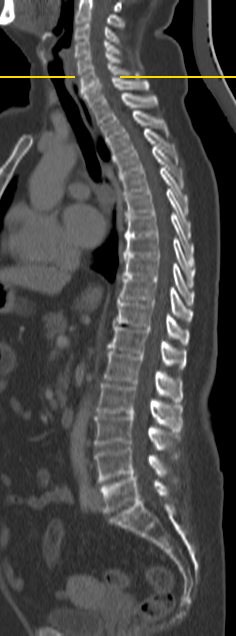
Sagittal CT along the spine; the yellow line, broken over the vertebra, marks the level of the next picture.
The slice is at C6.
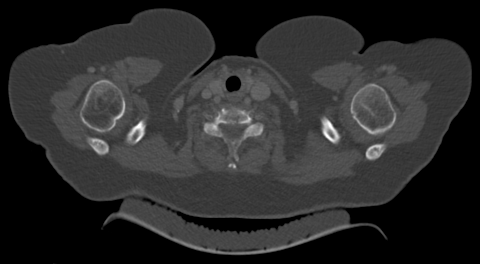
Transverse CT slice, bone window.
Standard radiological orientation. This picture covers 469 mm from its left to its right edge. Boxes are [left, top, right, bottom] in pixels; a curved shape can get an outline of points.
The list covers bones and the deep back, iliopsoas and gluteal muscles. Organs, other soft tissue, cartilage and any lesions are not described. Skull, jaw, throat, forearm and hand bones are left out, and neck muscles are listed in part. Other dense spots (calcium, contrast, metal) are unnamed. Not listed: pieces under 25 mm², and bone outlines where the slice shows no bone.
C6 vertebra: [204, 108, 251, 137] and [229, 128, 261, 160]. Part of C7: [249, 122, 263, 130] and [204, 124, 215, 127]. Left clavicle at [322, 118, 341, 143]. Right clavicle: [125, 121, 144, 143]. Left humerus: [350, 84, 396, 135]. The right humerus is at [80, 80, 125, 133]. Left scapula: [366, 143, 385, 159]. Right scapula at [87, 136, 108, 154]. Left deep back muscles (part) at [241, 144, 266, 169]. The right deep back muscles (part) are at [195, 141, 223, 166].